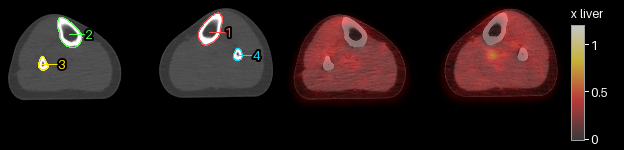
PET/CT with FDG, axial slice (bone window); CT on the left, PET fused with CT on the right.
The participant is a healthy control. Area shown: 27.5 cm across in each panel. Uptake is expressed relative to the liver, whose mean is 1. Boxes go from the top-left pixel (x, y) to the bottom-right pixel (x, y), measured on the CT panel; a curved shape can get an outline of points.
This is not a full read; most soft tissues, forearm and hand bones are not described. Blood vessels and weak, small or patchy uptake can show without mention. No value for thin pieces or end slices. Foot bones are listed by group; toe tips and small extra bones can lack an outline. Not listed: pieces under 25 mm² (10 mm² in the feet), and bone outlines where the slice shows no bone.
Lower legs.
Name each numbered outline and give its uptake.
1: left tibia, about 0.1 x liver
2: right tibia, about 0.1 x liver
3: right fibula
4: left fibula